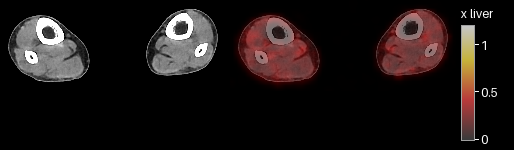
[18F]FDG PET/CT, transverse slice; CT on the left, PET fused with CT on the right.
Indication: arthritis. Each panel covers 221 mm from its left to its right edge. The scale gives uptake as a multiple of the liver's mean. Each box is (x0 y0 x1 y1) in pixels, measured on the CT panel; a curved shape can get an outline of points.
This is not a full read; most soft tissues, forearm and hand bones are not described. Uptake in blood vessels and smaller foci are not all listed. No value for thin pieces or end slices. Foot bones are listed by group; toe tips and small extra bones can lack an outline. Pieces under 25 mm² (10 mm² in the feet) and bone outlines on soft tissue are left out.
The slice passes through the lower legs.
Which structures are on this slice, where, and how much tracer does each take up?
| Structure | Location | Uptake |
|---|---|---|
| left fibula | (195 42 208 56) | - |
| right fibula | (24 50 37 64) | - |
| left tibia | (166 11 194 39) | mean uptake 0.1 times the liver's |
| right tibia | (35 16 63 44) | mean uptake 0.1 times the liver's |